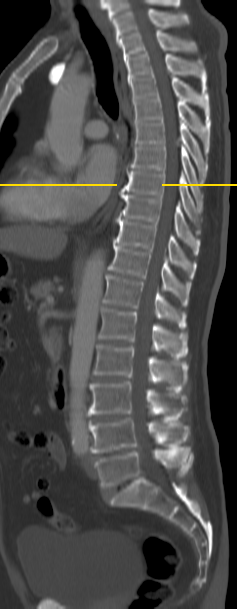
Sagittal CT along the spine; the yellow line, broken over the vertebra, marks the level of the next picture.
Level: T8.
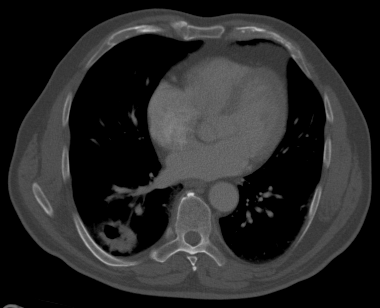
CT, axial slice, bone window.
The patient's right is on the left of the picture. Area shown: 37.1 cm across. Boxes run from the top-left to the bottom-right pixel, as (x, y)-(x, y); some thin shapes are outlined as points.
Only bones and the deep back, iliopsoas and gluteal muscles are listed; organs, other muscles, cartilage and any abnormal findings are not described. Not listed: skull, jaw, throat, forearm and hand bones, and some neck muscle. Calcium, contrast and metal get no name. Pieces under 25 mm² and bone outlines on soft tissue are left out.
The part of T7 is at (187, 256)-(196, 267). T8 vertebra: outline (188, 193) (200, 197) (209, 208) (210, 232) (207, 238) (226, 259) (221, 266) (207, 253) (186, 250) (177, 250) (164, 261) (154, 260) (157, 250) (176, 238) (177, 208). Left 5th rib at (298, 58)-(310, 76). Left 6th rib at (325, 94)-(332, 123). Left 7th rib at (324, 139)-(330, 167). Left 8th rib: (294, 187)-(320, 246). Right 5th rib: (85, 46)-(105, 67). Right 6th rib at (62, 94)-(70, 126). The right 7th rib is at (62, 148)-(69, 181). Right 8th rib: outline (74, 216) (78, 217) (93, 243) (105, 253) (120, 261) (138, 263) (111, 266) (99, 260) (80, 236) and (168, 229)-(172, 235). The sternum is at (183, 25)-(224, 39). Right scapula at (33, 184)-(52, 214). The left deep back muscles are at (199, 256)-(240, 280). Right deep back muscles: (144, 254)-(187, 276).